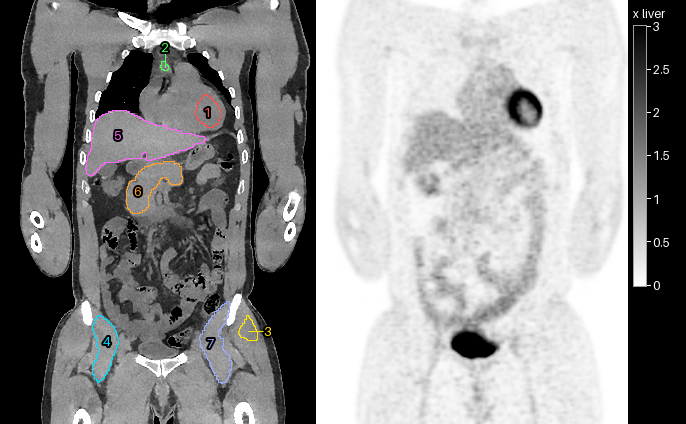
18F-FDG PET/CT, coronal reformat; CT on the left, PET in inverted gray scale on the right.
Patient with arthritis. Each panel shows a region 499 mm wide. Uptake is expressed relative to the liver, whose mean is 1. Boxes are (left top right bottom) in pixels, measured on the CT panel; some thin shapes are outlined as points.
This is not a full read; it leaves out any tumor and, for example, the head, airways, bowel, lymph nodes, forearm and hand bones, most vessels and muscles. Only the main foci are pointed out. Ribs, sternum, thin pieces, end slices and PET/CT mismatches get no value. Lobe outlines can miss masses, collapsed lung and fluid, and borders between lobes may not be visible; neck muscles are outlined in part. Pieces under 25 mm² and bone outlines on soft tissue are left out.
The plane lies in the front part of the trunk.
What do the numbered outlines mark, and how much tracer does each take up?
1: left ventricle, about 1.7 x liver
2: aorta
3: left gluteus medius, about 0.3 x liver
4: right iliopsoas muscle, about 0.3 x liver
5: liver, mean uptake on this slice 1.0 times the whole liver's mean
6: pancreas, about 0.5 x liver
7: left iliopsoas muscle, about 0.3 x liver
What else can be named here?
Bladder: (138 339 176 358); peak above the display maximum of 3 x liver
Gallbladder: (98 163 116 175); about 0.7 x liver
Middle lobe of the right lung: (95 80 146 115); about 0.2 x liver
Upper lobe of the left lung: outline 194,53 202,54 206,58 207,64 217,71 221,84 229,91 230,102 224,93 189,60 188,54; about 0.2 x liver
Upper lobe of the right lung: (110 50 151 82); about 0.2 x liver
Stomach with its contents: (184 141 214 169) and (142 161 153 167); about 0.7 x liver
Heart muscle: (185 84 225 130); about 1.8 x liver
Right atrium: (140 78 162 119); about 0.8 x liver
Right ventricle: (157 69 199 132); about 0.9 x liver
Left external iliac or femoral artery: (195 330 201 338)
Right external iliac or femoral artery: (119 333 123 340)
Left external iliac or femoral vein: (191 338 199 350)
Right external iliac or femoral vein: (120 339 129 352)
Pulmonary artery: (175 63 191 69)
Right gluteus medius: (59 326 70 347); about 0.2 x liver
Left gluteus minimus: (232 309 243 337)
Right gluteus minimus: (79 319 81 323)
Left pubis: (161 353 186 375); about 0.6 x liver
Left iliac bone: (227 294 240 324); about 0.4 x liver
Right pubis: (135 354 160 375); about 0.6 x liver
Right iliac bone: (81 300 90 323); about 0.4 x liver
Left clavicle: (178 23 186 33)
Right clavicle: (119 11 151 34); about 0.3 x liver
Left femur: (234 401 254 423); about 0.3 x liver
Right femur: (72 408 90 423); about 0.2 x liver
Left humerus: (271 0 277 8) and (294 189 296 192)
Right humerus: (52 1 56 8)
Sternum: (144 29 183 48)
Right ribs: (132 35 142 47) and (122 50 128 58) and (106 73 111 80) and (94 91 100 100) and (90 110 93 122) and (85 129 90 142) and (80 153 84 164) and (82 180 87 192)
Left ribs: (186 38 195 47) and (202 51 208 58) and (218 70 223 78) and (229 88 234 97) and (235 106 239 118) and (238 130 242 142) and (242 150 246 162) and (238 180 243 192)
Increased uptake in or close to the bladder lies at (135 329 181 358); peak above the display maximum of 3 x liver. The bladder's area of uptake on PET is larger than its outline on the CT.